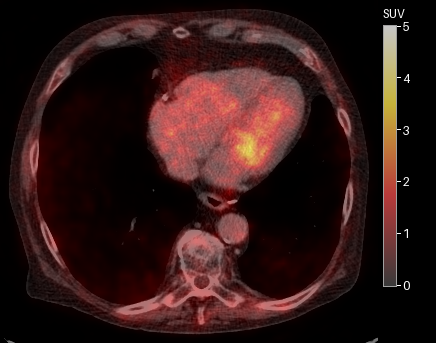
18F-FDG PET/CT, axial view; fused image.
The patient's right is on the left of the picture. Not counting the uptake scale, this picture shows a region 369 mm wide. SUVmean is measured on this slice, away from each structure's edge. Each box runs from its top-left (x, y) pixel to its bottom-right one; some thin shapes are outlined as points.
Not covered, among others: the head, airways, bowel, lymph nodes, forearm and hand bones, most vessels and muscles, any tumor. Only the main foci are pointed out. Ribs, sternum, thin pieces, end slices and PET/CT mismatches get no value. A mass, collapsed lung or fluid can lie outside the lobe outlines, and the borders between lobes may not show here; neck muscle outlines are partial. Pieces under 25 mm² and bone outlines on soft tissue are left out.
Chest.
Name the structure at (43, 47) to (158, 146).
Right middle lobe, SUVmean 0.1.
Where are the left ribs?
At (337, 109) to (350, 136) and (342, 184) to (352, 225) and outline (316, 284) (318, 286) (306, 299) (290, 308) (270, 309) (256, 305) (262, 301) (280, 301) (295, 297) and (234, 293) to (243, 302).
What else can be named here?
Left lower lobe: (236, 118) to (349, 297); SUVmean 0.1
Inferior vena cava: (184, 170) to (198, 179)
Aorta: (217, 213) to (247, 243); SUVmean 0.9
Left atrium: (204, 149) to (247, 186); SUVmean 0.9
Right lower lobe: (39, 123) to (195, 302); SUVmean 0.2
Right ventricle: (176, 66) to (275, 137); SUVmean 1.3
Right atrium: (148, 98) to (210, 177); SUVmean 1.2
Left upper lobe: (307, 97) to (333, 129)
Vertebrae (parts of two levels): (168, 230) to (236, 306) and (197, 307) to (203, 323); SUVmean 0.8
Right deep back muscles: (154, 303) to (193, 319); SUVmean 0.7
Left deep back muscles: (207, 301) to (256, 320); SUVmean 0.8
Right ribs: (47, 69) to (64, 92) and (31, 141) to (38, 174) and (42, 223) to (62, 266) and outline (173, 291) (167, 304) (161, 303) (155, 308) (139, 313) (119, 311) (122, 307) (142, 303) (159, 295) (159, 300)
Myocardium: outline (276, 76) (289, 76) (301, 84) (307, 98) (306, 116) (280, 162) (270, 171) (253, 177) (248, 172) (273, 151) (296, 116) (299, 105) (296, 89) (292, 85) (281, 85) (268, 92) (249, 117) (218, 146) (214, 145) (213, 133) (237, 104); SUVmean 0.9
Left ventricle: (219, 86) to (298, 171); SUVmean 2.0